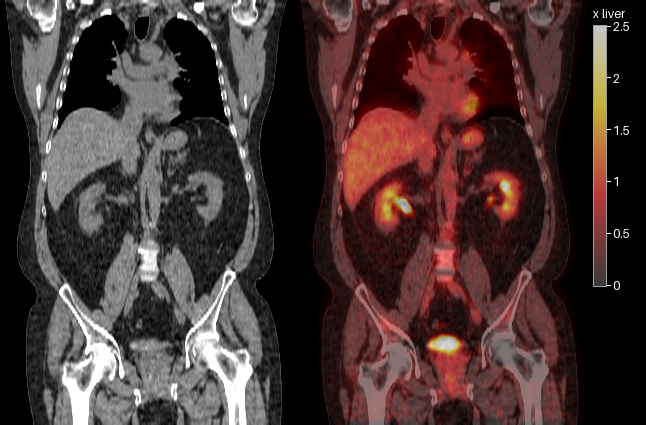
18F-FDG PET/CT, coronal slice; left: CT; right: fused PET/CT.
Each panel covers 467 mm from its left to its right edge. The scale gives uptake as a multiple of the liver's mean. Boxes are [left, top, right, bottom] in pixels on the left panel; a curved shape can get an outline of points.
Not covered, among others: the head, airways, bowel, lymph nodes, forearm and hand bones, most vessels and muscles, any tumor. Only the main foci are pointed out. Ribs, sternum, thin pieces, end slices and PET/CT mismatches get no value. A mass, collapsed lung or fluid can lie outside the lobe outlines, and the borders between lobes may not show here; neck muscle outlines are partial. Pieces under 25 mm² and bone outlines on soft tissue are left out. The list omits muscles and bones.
The plane lies in the middle of the trunk.
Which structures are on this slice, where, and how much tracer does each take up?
The left adrenal gland is at [167, 162, 175, 177]. Right adrenal gland: [120, 169, 123, 174]. Urinary bladder [130, 341, 166, 352]: peak above 2.5 times the liver's mean, the top of the scale. Left kidney, [187, 172, 222, 221], mean uptake 1.3 times the liver's. Right kidney [79, 184, 105, 233]: mean uptake 1.1 times the liver's. Liver, [47, 109, 123, 211] and [136, 144, 140, 155], mean uptake on this slice 1.0 times the whole liver's mean. The left lower lobe is at [171, 94, 227, 124], mean uptake 0.2 times the liver's. The right lower lobe is at outline 76,87 96,87 97,91 106,94 107,97 116,97 117,94 120,94 120,99 118,102 114,102 110,108 97,108 96,105 79,105 78,108 72,108 71,111 67,111 66,115 63,116 58,127 61,106 66,99 68,91 75,91, mean uptake 0.3 times the liver's. Right middle lobe [68, 72, 119, 96]: mean uptake 0.2 times the liver's. The left upper lobe is at [164, 19, 219, 102], mean uptake 0.3 times the liver's. The right upper lobe is at [70, 16, 126, 74], mean uptake 0.3 times the liver's. Pancreas: [171, 156, 185, 161]. The stomach is at [161, 131, 186, 149], mean uptake 0.9 times the liver's. The myocardium is at [162, 97, 176, 121]. Left atrium, [127, 81, 169, 111], mean uptake 0.7 times the liver's. Right atrium at [127, 103, 139, 118]. The aorta is at [146, 159, 160, 221] and [140, 44, 159, 58], mean uptake 0.7 times the liver's. The left iliac vein is at [151, 281, 167, 296] and [175, 306, 184, 324], mean uptake 0.7 times the liver's. Right iliac vein at [124, 275, 138, 315]. Inferior vena cava [120, 109, 142, 174]: mean uptake 0.7 times the liver's. The portal and splenic vein is at [181, 153, 186, 155]. Pulmonary artery [127, 62, 166, 77]: mean uptake 0.7 times the liver's.
On PET there is increased uptake at [205, 181, 212, 190], in or next to the left kidney (peak above 2.5 times the liver's mean, the top of the scale). Increased uptake in or close to the right kidney lies at [100, 200, 113, 211]; peak above 2.5 times the liver's mean, the top of the scale.